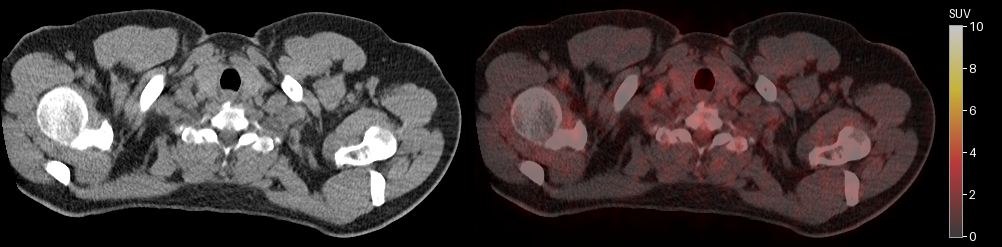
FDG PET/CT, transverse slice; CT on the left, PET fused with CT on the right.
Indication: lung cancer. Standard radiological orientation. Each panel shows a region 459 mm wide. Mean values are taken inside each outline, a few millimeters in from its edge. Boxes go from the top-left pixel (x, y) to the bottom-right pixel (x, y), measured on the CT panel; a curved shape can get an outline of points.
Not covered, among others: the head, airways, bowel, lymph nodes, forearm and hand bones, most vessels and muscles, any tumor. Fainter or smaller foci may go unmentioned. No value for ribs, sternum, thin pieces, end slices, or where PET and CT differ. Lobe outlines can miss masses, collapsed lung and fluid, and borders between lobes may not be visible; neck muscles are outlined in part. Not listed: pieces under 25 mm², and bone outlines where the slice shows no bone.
Level of the thoracic inlet.
[{"structure": "left thyroid lobe", "location": "(242, 72) to (259, 98)", "uptake": "SUVmean 1.4"}, {"structure": "right thyroid lobe", "location": "(199, 71) to (218, 96)", "uptake": "SUVmean 1.3"}, {"structure": "left deep back muscles", "location": "(232, 150) to (267, 181)", "uptake": "SUVmean 1.0"}, {"structure": "right deep back muscles", "location": "(184, 145) to (217, 176)", "uptake": "SUVmean 0.8"}, {"structure": "left clavicle", "location": "(283, 76) to (303, 102)", "uptake": "SUVmean 0.6"}, {"structure": "right clavicle", "location": "(138, 76) to (162, 115)", "uptake": "SUVmean 0.5"}, {"structure": "left humerus", "location": "(374, 124) to (393, 136)"}, {"structure": "right humerus", "location": "(37, 87) to (88, 145)", "uptake": "SUVmean 0.5"}, {"structure": "left scapula", "location": "outline (372, 126) (396, 141) (394, 153) (375, 161) (370, 167) (385, 181) (384, 199) (380, 204) (375, 204) (372, 199) (370, 169) (351, 163) (338, 164) (334, 156) (340, 146) (359, 144)", "uptake": "SUVmean 1.1"}, {"structure": "right scapula", "location": "(66, 119) to (112, 149) and (45, 161) to (69, 183)", "uptake": "SUVmean 0.9"}, {"structure": "vertebrae (parts of two levels)", "location": "(211, 103) to (248, 129) and (255, 122) to (260, 129) and (183, 128) to (216, 142) and (240, 134) to (273, 152) and (206, 136) to (216, 141) and (237, 140) to (251, 147)", "uptake": "SUVmean 1.8"}]